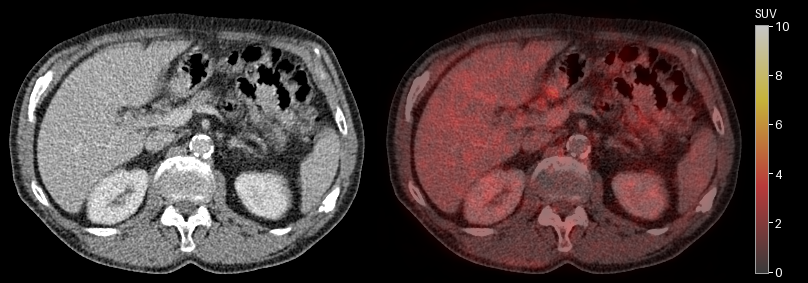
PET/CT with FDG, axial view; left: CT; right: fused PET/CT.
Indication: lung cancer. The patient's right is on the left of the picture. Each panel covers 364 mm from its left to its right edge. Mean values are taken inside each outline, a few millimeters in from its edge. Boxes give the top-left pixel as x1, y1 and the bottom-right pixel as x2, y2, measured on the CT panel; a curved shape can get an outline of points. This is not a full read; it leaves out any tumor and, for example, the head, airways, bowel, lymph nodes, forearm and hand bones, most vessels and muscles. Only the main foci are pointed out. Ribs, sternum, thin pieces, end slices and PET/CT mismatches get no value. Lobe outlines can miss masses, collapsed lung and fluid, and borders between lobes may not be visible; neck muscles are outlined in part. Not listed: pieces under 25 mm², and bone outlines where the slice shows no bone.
Abdomen.
Anatomy and uptake:
Left adrenal gland: x1=228 y1=137 x2=246 y2=148
Left kidney: x1=234 y1=172 x2=290 y2=219; SUVmean about 1.7
Right kidney: x1=87 y1=169 x2=147 y2=223; SUVmean about 1.9
Liver: x1=37 y1=40 x2=190 y2=213; SUVmean about 1.9
Pancreas: outline 205,89 212,92 213,99 215,100 207,100 201,105 194,106 193,108 176,108 168,113 176,107 186,103 197,91 204,91 and x1=270 y1=124 x2=286 y2=146; SUVmean about 1.3
Spleen: x1=299 y1=127 x2=340 y2=213; SUVmean about 1.5
Stomach: x1=167 y1=47 x2=213 y2=96; SUVmean about 1.1; within 1 cm of its outline or inside it: peak SUV 4.2 in this picture
Aorta: x1=190 y1=135 x2=213 y2=156; SUVmean about 1.1
Inferior vena cava: x1=145 y1=131 x2=172 y2=151; SUVmean about 1.6
Portal and splenic vein: x1=125 y1=104 x2=218 y2=126; SUVmean about 1.9
Left deep back muscles: x1=196 y1=220 x2=273 y2=260; SUVmean about 1.0
Right deep back muscles: x1=97 y1=224 x2=176 y2=262; SUVmean about 1.0
Left psoas: x1=216 y1=177 x2=223 y2=203
Right psoas: x1=148 y1=186 x2=158 y2=208
Vertebrae (parts of two levels): x1=163 y1=157 x2=210 y2=174 and x1=160 y1=206 x2=173 y2=223 and x1=199 y1=206 x2=210 y2=225 and x1=168 y1=214 x2=204 y2=251; SUVmean about 1.6
Right ribs: x1=30 y1=80 x2=41 y2=117 and x1=31 y1=181 x2=47 y2=203 and x1=85 y1=229 x2=115 y2=234
Left ribs: x1=336 y1=107 x2=346 y2=133 and x1=319 y1=187 x2=338 y2=211 and x1=271 y1=228 x2=290 y2=233